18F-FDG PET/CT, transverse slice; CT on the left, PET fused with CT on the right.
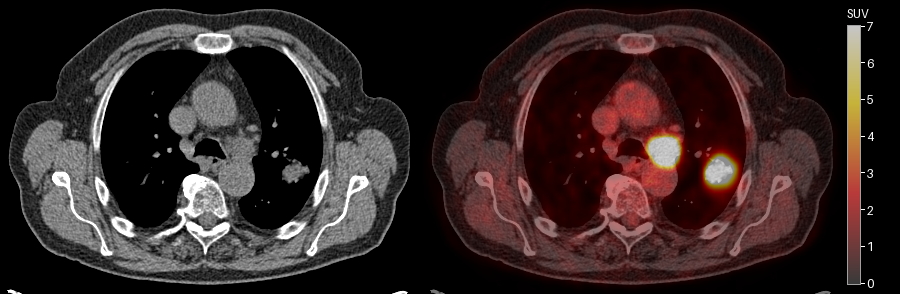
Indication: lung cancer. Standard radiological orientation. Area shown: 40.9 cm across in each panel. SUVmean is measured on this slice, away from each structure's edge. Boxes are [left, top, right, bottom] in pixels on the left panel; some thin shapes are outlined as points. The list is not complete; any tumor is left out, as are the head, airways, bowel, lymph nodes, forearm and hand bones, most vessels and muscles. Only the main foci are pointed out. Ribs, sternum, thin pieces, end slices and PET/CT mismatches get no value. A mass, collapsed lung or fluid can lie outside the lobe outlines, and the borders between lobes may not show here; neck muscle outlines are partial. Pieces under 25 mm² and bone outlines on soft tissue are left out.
Thoracic level.
[{"structure": "left lower lobe", "location": "[240, 178, 309, 228]", "uptake": "SUVmean about 0.7"}, {"structure": "right lower lobe", "location": "outline 175,194 174,207 159,224 143,227 130,219 130,215 145,214 160,208"}, {"structure": "left upper lobe", "location": "[229, 48, 322, 191]", "uptake": "SUVmean about 0.6"}, {"structure": "right upper lobe", "location": "[101, 51, 208, 216]", "uptake": "SUVmean about 0.6"}, {"structure": "aorta", "location": "[192, 83, 235, 125] and [218, 161, 254, 196]", "uptake": "SUVmean about 2.0"}, {"structure": "left deep back muscles", "location": "[212, 238, 249, 262]", "uptake": "SUVmean about 0.5"}, {"structure": "right deep back muscles", "location": "[163, 237, 200, 262]", "uptake": "SUVmean about 0.7"}, {"structure": "left scapula", "location": "outline 355,175 364,176 368,182 366,186 349,197 344,216 323,229 317,239 315,252 309,254 307,251 320,230 342,214 350,179", "uptake": "SUVmean about 1.0"}, {"structure": "right scapula", "location": "outline 55,172 65,172 68,175 74,210 80,217 94,223 110,254 101,252 101,238 93,225 74,214 67,189 52,179"}, {"structure": "sternum", "location": "[195, 33, 231, 53]"}, {"structure": "vertebrae (parts of two levels)", "location": "[186, 178, 226, 217] and [189, 222, 200, 228] and [216, 223, 225, 227] and [187, 225, 228, 251]", "uptake": "SUVmean about 1.6"}, {"structure": "right ribs", "location": "outline 116,74 103,114 98,147 95,150 93,128 96,115 104,94 and [96, 178, 108, 205] and [156, 214, 186, 238] and [113, 217, 134, 236]"}, {"structure": "left ribs", "location": "outline 286,49 311,78 322,101 326,118 325,127 321,125 312,92 300,69 286,53 and [313, 171, 326, 205] and [276, 222, 303, 237]"}]
A focus of increased uptake lies in the chest, left of the midline, next to the aorta and the left upper lobe, at [223, 134, 258, 168]; peak over SUV 7, where the scale ends. A focus of increased uptake lies in the left lung field, in or next to the left upper lobe, at [280, 153, 314, 188]; peak over SUV 7, where the scale ends.